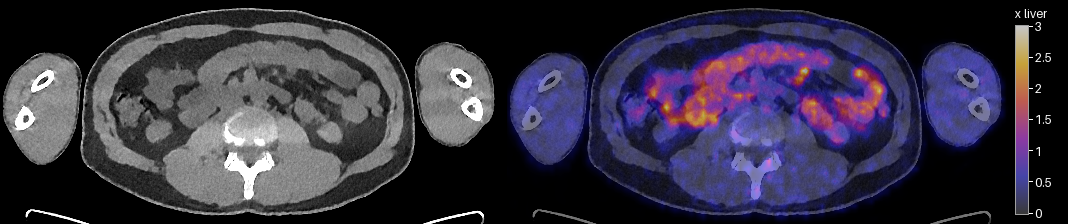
[18F]FDG PET/CT, axial slice; left: CT; right: fused PET/CT.
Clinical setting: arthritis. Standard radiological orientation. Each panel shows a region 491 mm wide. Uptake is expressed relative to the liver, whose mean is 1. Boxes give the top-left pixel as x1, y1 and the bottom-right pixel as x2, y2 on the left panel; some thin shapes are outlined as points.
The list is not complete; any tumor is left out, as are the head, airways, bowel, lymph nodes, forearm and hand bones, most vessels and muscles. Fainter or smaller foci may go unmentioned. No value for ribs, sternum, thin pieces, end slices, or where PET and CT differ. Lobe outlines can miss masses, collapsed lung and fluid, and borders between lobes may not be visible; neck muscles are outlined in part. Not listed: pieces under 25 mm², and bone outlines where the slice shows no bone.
Abdomen.
On this slice:
Left kidney: x1=319 y1=124 x2=340 y2=141
Right kidney: x1=146 y1=122 x2=169 y2=140
Aorta: x1=250 y1=91 x2=266 y2=104
Inferior vena cava: x1=221 y1=96 x2=241 y2=109
Left deep back muscles: x1=257 y1=162 x2=334 y2=202; mean uptake 0.3 times the liver's
Right deep back muscles: x1=169 y1=160 x2=242 y2=202; mean uptake 0.3 times the liver's
Left psoas: x1=278 y1=117 x2=305 y2=148; mean uptake 0.4 times the liver's
Right psoas: x1=191 y1=116 x2=220 y2=152; mean uptake 0.3 times the liver's
Vertebrae (parts of two levels): x1=222 y1=110 x2=272 y2=146 and x1=222 y1=151 x2=235 y2=169 and x1=264 y1=153 x2=274 y2=167 and outline 235,159 247,170 261,159 271,167 255,174 249,198 244,196 245,174 229,169
Further areas of uptake in the abdomen or pelvis: x1=164 y1=110 x2=209 y2=124, x1=366 y1=83 x2=374 y2=94, x1=156 y1=103 x2=162 y2=111 and x1=191 y1=95 x2=197 y2=104; brightest of these: peak uptake 2.8 times the liver's mean.